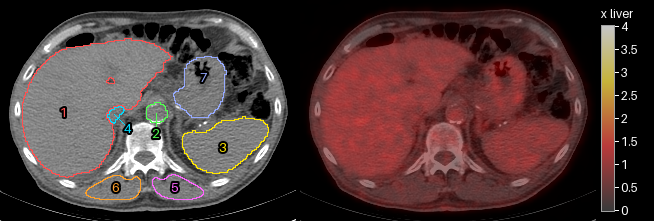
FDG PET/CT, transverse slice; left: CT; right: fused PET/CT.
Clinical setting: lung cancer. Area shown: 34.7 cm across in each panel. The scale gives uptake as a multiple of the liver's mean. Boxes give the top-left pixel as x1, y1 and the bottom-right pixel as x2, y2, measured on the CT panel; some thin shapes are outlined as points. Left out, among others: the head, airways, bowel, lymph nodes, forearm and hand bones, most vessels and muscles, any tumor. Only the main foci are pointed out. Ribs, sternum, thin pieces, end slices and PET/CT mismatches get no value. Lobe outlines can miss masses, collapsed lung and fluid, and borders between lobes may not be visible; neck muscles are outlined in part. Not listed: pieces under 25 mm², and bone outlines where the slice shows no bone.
Abdomen.
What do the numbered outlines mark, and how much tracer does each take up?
1: liver, mean uptake on this slice 1.0 times the whole liver's mean
2: aorta, mean uptake 0.9 times the liver's
3: spleen, mean uptake 0.9 times the liver's
4: inferior vena cava
5: left deep back muscles, mean uptake 0.4 times the liver's
6: right deep back muscles, mean uptake 0.5 times the liver's
7: stomach, mean uptake 0.9 times the liver's
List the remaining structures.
Left adrenal gland: x1=175 y1=118 x2=181 y2=133
Vertebra: x1=124 y1=123 x2=166 y2=175; mean uptake 0.8 times the liver's
Right ribs: x1=44 y1=45 x2=48 y2=51 and x1=23 y1=65 x2=33 y2=80 and x1=15 y1=102 x2=19 y2=116 and x1=23 y1=148 x2=35 y2=164 and x1=106 y1=154 x2=125 y2=173 and x1=60 y1=180 x2=75 y2=187
Left ribs: x1=265 y1=67 x2=273 y2=80 and x1=275 y1=99 x2=280 y2=114 and x1=255 y1=145 x2=268 y2=162 and x1=164 y1=154 x2=183 y2=171 and x1=211 y1=179 x2=228 y2=186